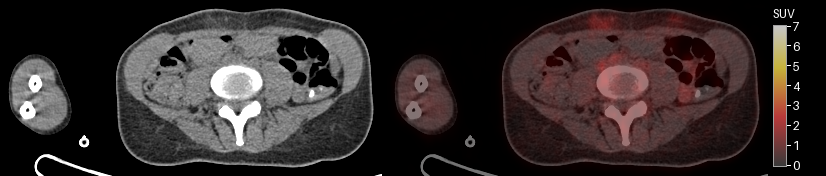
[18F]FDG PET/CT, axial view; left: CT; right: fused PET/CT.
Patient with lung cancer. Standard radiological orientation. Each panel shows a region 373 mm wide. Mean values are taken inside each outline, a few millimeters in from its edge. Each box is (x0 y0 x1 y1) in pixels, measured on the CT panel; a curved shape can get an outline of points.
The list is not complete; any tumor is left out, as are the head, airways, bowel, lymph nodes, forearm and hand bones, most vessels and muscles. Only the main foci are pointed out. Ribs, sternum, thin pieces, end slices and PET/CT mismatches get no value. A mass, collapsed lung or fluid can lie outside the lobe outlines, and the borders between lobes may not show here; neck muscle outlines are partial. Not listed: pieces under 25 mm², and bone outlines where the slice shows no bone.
Abdominal level.
Outlined structures:
- Left deep back muscles: (246 112 297 150); SUVmean about 0.5
- Right deep back muscles: (180 115 232 150); SUVmean about 0.5
- Left psoas: (261 61 291 100); SUVmean about 0.6
- Right psoas: (184 68 209 102); SUVmean about 0.7
- Vertebrae (parts of two levels): outline 230,67 255,71 260,76 261,86 256,89 253,77 244,70 233,70 227,73 221,82 223,96 218,95 211,89 211,77 216,71 and (253 102 260 112) and outline 224,107 232,111 236,117 247,107 252,107 257,113 247,118 241,126 241,144 236,144 233,123 219,115 219,110